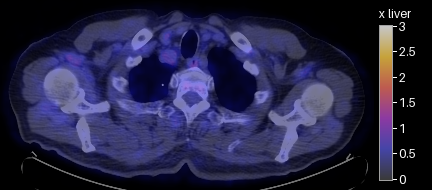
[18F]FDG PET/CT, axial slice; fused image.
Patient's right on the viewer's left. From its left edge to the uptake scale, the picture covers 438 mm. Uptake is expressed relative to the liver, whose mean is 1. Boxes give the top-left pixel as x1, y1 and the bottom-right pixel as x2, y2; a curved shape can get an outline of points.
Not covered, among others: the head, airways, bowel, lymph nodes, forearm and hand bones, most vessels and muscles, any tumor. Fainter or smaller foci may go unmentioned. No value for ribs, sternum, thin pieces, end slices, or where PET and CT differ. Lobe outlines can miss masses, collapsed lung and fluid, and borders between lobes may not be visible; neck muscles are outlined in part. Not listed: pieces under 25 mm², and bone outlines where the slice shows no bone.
The slice passes through the thoracic inlet.
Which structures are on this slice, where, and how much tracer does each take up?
[{"structure": "left upper lobe", "location": "x1=208 y1=49 x2=253 y2=109", "uptake": "mean uptake 0.2 times the liver's"}, {"structure": "right upper lobe", "location": "x1=129 y1=58 x2=170 y2=100", "uptake": "mean uptake 0.2 times the liver's"}, {"structure": "right thyroid lobe", "location": "x1=177 y1=24 x2=189 y2=33"}, {"structure": "left deep back muscles", "location": "x1=193 y1=114 x2=217 y2=141", "uptake": "mean uptake 0.4 times the liver's"}, {"structure": "right deep back muscles", "location": "x1=158 y1=110 x2=184 y2=139", "uptake": "mean uptake 0.5 times the liver's"}, {"structure": "left clavicle", "location": "x1=230 y1=32 x2=250 y2=52"}, {"structure": "right clavicle", "location": "x1=132 y1=29 x2=151 y2=48"}, {"structure": "left humerus", "location": "x1=298 y1=84 x2=332 y2=118", "uptake": "mean uptake 0.1 times the liver's"}, {"structure": "right humerus", "location": "x1=44 y1=68 x2=82 y2=106", "uptake": "mean uptake 0.3 times the liver's"}, {"structure": "left scapula", "location": "outline 297,100 315,121 310,125 297,126 297,137 287,158 279,161 276,157 284,131 269,114 271,111 280,116 288,114", "uptake": "mean uptake 0.3 times the liver's"}, {"structure": "right scapula", "location": "outline 81,91 89,103 106,101 109,105 106,110 88,118 89,136 94,148 89,151 82,148 77,130 78,116 73,112 65,112 60,107 72,103", "uptake": "mean uptake 0.4 times the liver's"}, {"structure": "vertebrae (parts of three levels)", "location": "x1=177 y1=68 x2=207 y2=80 and x1=174 y1=81 x2=208 y2=124 and x1=159 y1=106 x2=173 y2=117 and x1=208 y1=112 x2=221 y2=124"}, {"structure": "right ribs", "location": "x1=126 y1=56 x2=140 y2=66 and x1=113 y1=77 x2=126 y2=91 and x1=170 y1=78 x2=176 y2=87 and x1=119 y1=100 x2=158 y2=113"}, {"structure": "left ribs", "location": "x1=243 y1=57 x2=257 y2=75 and x1=209 y1=81 x2=213 y2=88 and x1=254 y1=92 x2=266 y2=103 and x1=222 y1=113 x2=245 y2=123"}]